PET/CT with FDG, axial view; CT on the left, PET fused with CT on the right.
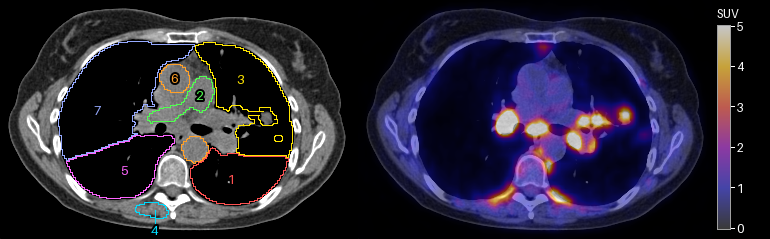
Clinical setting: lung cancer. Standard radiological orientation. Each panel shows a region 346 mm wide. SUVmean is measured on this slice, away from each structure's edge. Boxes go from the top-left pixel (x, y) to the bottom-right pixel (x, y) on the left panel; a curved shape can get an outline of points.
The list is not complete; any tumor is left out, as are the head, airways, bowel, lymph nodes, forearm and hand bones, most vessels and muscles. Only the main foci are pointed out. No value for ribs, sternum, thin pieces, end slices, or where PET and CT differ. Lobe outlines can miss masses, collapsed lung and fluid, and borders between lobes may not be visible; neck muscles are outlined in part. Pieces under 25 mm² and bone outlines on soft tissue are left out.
Chest.
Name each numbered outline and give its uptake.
1: lower lobe of the left lung, mean SUV 0.5 outside the focus
2: pulmonary artery, mean SUV 1.1
3: upper lobe of the left lung, mean SUV 0.5
4: right paraspinal muscles, mean SUV 1.0
5: lower lobe of the right lung, mean SUV 0.4
6: aorta, mean SUV 1.0
7: upper lobe of the right lung, mean SUV 0.3
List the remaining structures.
Left paraspinal muscles: (178, 204) to (214, 220); mean SUV 0.9
Left scapula: (296, 132) to (324, 173)
Right scapula: (27, 117) to (48, 151)
Sternum: (166, 32) to (199, 42)
Vertebrae (parts of two levels): (158, 155) to (186, 186) and (155, 195) to (189, 209) and (170, 212) to (174, 217); mean SUV 1.4
Right ribs: (81, 42) to (112, 67) and (58, 87) to (66, 101) and (50, 108) to (58, 123) and (53, 136) to (60, 155) and (67, 176) to (89, 201)
Left ribs: (259, 56) to (282, 84) and (289, 96) to (297, 110) and (293, 119) to (300, 132) and (289, 148) to (297, 169) and (187, 184) to (201, 201) and (252, 187) to (280, 211)
A focus of increased uptake lies in the right lung field, in or next to the upper lobe of the right lung, at (136, 108) to (160, 136); peak above the display maximum of SUV 5. There is a focus of increased uptake in the chest, left of the midline, next to the lower lobe of the left lung and the upper lobe of the left lung (peak above the display maximum of SUV 5), at (209, 132) to (238, 152). A focus of increased uptake lies in the chest, near the midline, next to the lower lobe of the right lung and the pulmonary artery, at (166, 119) to (193, 138); peak above the display maximum of SUV 5. There is a focus of increased uptake in the chest, left of the midline, next to the upper lobe of the left lung (peak above the display maximum of SUV 5), at (219, 111) to (253, 129). There is a focus of increased uptake at the edge of the lower lobe of the left lung (peak above the display maximum of SUV 5), at (187, 161) to (195, 174). A focus of increased uptake lies in the chest, left of the midline, next to the lower lobe of the left lung and the left paraspinal muscles, at (191, 187) to (214, 206); peak above the display maximum of SUV 5. Uptake next to a vertebra can come from degenerative change or muscle, though infection, inflammation or a tumor can look alike.